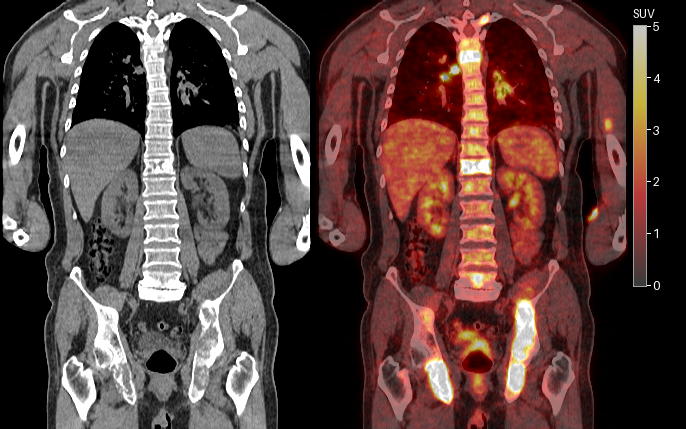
[18F]FDG PET/CT, coronal slice; left: CT; right: fused PET/CT.
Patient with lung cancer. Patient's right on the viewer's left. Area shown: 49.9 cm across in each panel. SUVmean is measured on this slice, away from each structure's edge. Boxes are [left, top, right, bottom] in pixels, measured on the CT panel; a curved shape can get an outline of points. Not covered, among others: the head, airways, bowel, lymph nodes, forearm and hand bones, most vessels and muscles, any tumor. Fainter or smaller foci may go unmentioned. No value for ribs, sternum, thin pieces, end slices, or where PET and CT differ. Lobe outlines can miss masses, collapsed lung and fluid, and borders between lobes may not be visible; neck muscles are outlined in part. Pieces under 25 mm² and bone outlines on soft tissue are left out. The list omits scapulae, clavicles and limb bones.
The plane lies in the back part of the trunk.
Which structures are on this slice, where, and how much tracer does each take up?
Outlined structures:
Left kidney: [180, 167, 229, 228]; SUVmean 2.0, similar to the liver
Right kidney: [101, 169, 137, 237]; SUVmean 2.5, above the liver
Liver: [65, 120, 139, 222]; SUVmean 2.1
Left lower lobe: [171, 51, 238, 136]; SUVmean 1.1, below the liver
Right lower lobe: [71, 64, 145, 138]; SUVmean 0.9, below the liver
Left upper lobe: [169, 19, 228, 74]; SUVmean 0.8, well below the liver
Right upper lobe: [80, 22, 139, 78]; SUVmean 0.8, well below the liver
Spleen: [181, 127, 240, 177]; SUVmean 2.1, similar to the liver
Aorta: [166, 54, 172, 70]
Left deep back muscles: [155, 0, 173, 16]; SUVmean 0.8
Right deep back muscles: [127, 0, 146, 18]; SUVmean 0.9
Left gluteus medius: [230, 270, 262, 347]; SUVmean 0.7
Right gluteus medius: [56, 279, 83, 362]; SUVmean 0.7
Left gluteus minimus: [219, 302, 235, 349]; SUVmean 0.8
Right gluteus minimus: [75, 302, 97, 357]; SUVmean 0.8
Left psoas: [177, 187, 196, 276]; SUVmean 0.8
Left iliopsoas: [196, 270, 231, 299]; SUVmean 1.3
Right psoas: [121, 199, 142, 284]; SUVmean 1.0
Right iliopsoas: [93, 287, 123, 306]; SUVmean 0.9
Left hip bone: outline 235,259 240,260 242,269 217,307 217,325 221,335 222,347 207,369 203,394 198,400 191,402 188,396 188,388 192,377 197,341 200,340 200,333 202,332 202,320 199,316 200,307 205,300 213,300 229,286 232,280 232,262; SUVmean 1.4 outside the focus
Right hip bone: outline 74,266 79,268 81,284 87,293 97,302 112,307 117,313 116,329 128,363 130,379 135,393 133,404 127,402 122,392 119,391 121,386 113,377 113,371 108,362 110,361 110,354 106,349 99,349 94,346 94,339 98,331 98,317 93,303 89,301 70,276; SUVmean 1.5 outside the focus
Sacrum: [139, 287, 182, 301]; SUVmean 1.3
Vertebrae (parts of 17 levels): [147, 0, 152, 6] and [146, 9, 157, 20] and [155, 13, 172, 27] and [129, 17, 150, 29] and [143, 28, 163, 50] and [144, 49, 163, 63] and [144, 62, 164, 78] and [147, 77, 167, 91] and [148, 92, 168, 106] and [147, 107, 170, 121] and [145, 122, 170, 138] and [144, 141, 172, 156] and [143, 157, 173, 175] and [143, 176, 176, 196] and [143, 200, 178, 218] and [143, 223, 179, 243] and [143, 247, 180, 267] and [140, 270, 184, 287]; SUVmean 2.7 away from the foci
Right ribs: [119, 19, 131, 27] and [89, 30, 98, 40] and [137, 32, 142, 40] and [80, 51, 86, 59] and [74, 67, 81, 76] and [71, 84, 76, 93] and [69, 99, 75, 108] and [65, 120, 70, 130] and [61, 146, 64, 156] and [65, 174, 67, 186] and [73, 212, 76, 218]
Left ribs: [172, 13, 184, 21] and [210, 28, 219, 40] and [164, 30, 169, 40] and [222, 49, 229, 59] and [230, 69, 235, 80] and [235, 88, 241, 96] and [238, 103, 243, 111] and [240, 118, 245, 128] and [243, 139, 248, 149] and [244, 163, 246, 175] and [240, 202, 243, 211]
Increased uptake in or close to the left kidney lies at [195, 200, 199, 205]; peak above SUV 5, the top of the scale. On PET there is increased uptake at [109, 202, 112, 205], [118, 227, 122, 229] and [125, 184, 129, 190], in or next to the right kidney (highest among them: peak SUV 4.8 in this picture).
Increased uptake in the right hip bone covers [109, 360, 135, 402] (peak above SUV 5, the top of the scale). A focus of increased uptake lies in the spine, at [144, 159, 173, 173]; peak above SUV 5, the top of the scale. An area of increased uptake lies at the edge of the spine, covering [124, 49, 164, 81]; peak above SUV 5, the top of the scale. An area of increased uptake lies in the left hip bone, covering [191, 302, 218, 392]; peak above SUV 5, the top of the scale. A focus of increased uptake lies in the spine, at [155, 274, 167, 284]; peak above SUV 5, the top of the scale. There is a focus of increased uptake at the level of the abdomen, 19 cm left of the midline (peak above SUV 5, the top of the scale), at [274, 210, 280, 218].
There is also increased uptake at [155, 341, 168, 347] and [147, 333, 152, 336] (highest among them: peak above SUV 5, the top of the scale).